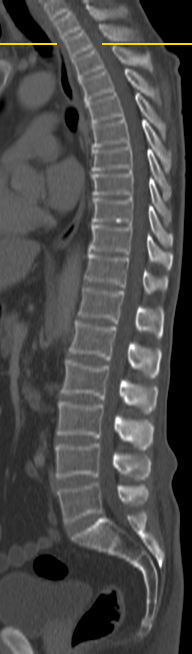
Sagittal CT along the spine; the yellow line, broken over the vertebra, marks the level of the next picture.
The line runs through the body of T2.
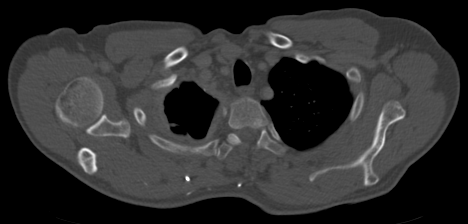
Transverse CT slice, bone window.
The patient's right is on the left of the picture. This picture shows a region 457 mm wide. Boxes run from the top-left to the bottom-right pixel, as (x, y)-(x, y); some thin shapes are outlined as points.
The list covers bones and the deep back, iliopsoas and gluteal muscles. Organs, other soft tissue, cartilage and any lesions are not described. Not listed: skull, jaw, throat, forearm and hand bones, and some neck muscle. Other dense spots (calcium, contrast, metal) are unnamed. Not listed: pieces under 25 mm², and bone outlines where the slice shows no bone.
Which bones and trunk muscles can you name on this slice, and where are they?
T2 vertebra: (229, 98)-(266, 128). Part of T3 at (258, 131)-(283, 154) and (217, 134)-(239, 157). Left 1st rib: (295, 52)-(325, 62). Left 2nd rib at (346, 68)-(360, 82). Left 3rd rib at (351, 94)-(362, 120) and (268, 124)-(279, 139). Right 1st rib: (152, 75)-(176, 88). The right 2nd rib is at (134, 108)-(145, 125). The right 3rd rib is at (150, 135)-(218, 154). The left clavicle is at (267, 32)-(293, 48). Right clavicle at (163, 46)-(188, 69). Right humerus at (55, 77)-(103, 127). Left scapula: outline (389, 101) (396, 101) (404, 110) (404, 116) (387, 128) (384, 145) (372, 162) (377, 181) (365, 185) (358, 167) (356, 170) (327, 170) (311, 180) (313, 174) (324, 168) (351, 162) (370, 144) (378, 116). Right scapula: (84, 112)-(130, 137) and (76, 147)-(97, 174). The left deep back muscles are at (254, 151)-(285, 177). Right deep back muscles at (211, 149)-(245, 176).